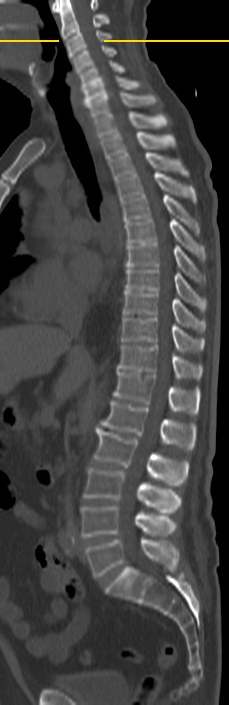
The yellow line on this side view shows where the following axial slice lies.
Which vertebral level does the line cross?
The slice is at C3.
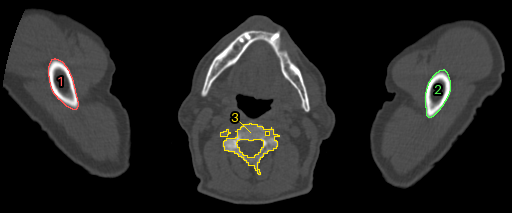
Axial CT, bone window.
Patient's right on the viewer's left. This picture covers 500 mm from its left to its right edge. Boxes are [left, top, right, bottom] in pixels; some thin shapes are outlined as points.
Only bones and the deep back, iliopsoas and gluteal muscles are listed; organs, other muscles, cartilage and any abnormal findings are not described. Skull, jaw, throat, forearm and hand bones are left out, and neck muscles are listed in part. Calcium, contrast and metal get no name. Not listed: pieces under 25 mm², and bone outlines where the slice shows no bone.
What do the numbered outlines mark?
1: right humerus
2: left humerus
3: C3 vertebra